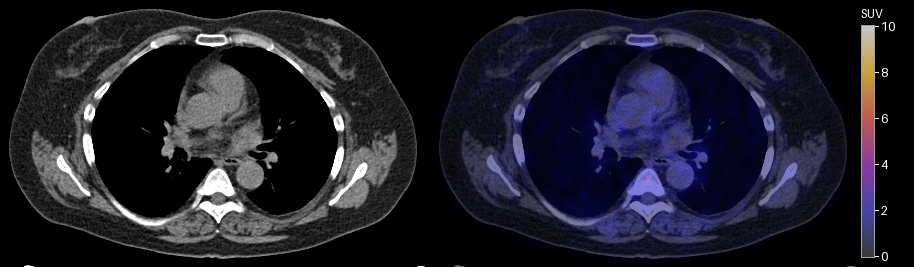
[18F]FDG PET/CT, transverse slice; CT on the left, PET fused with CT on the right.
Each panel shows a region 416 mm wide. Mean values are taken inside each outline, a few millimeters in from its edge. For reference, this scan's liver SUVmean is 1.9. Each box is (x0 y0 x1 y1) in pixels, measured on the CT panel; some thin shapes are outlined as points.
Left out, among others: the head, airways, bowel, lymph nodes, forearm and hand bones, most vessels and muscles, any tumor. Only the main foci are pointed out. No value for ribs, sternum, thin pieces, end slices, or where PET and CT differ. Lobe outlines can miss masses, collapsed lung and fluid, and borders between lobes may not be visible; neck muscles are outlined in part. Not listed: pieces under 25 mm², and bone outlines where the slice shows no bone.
Chest.
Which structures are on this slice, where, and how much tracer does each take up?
Left lower lobe, (248 145 335 213), SUVmean 0.6, well below the liver. Right lower lobe (93 140 210 216): SUVmean 0.7, well below the liver. Right middle lobe, (93 72 180 150), SUVmean 0.6, well below the liver. The left upper lobe is at (224 48 335 151), SUVmean 0.6, well below the liver. Right upper lobe, (125 46 209 88), SUVmean 0.4, well below the liver. Right atrium at (178 92 183 111). Aorta (185 92 221 127) and (236 160 264 190): SUVmean 1.5, below the liver. Junction of the right ventricular outflow tract and the main pulmonary artery, (205 65 244 110), SUVmean 1.5, below the liver. Pulmonary artery: (170 142 193 150) and (270 154 277 161). Left deep back muscles (224 214 264 234): SUVmean 1.2. Right deep back muscles, (173 212 212 234), SUVmean 1.1. Left scapula at (330 163 366 203). Right scapula: (57 156 88 194). Sternum: (194 34 227 46). The vertebra is at (202 169 233 196) and (198 202 243 221), SUVmean 2.1. The right ribs are at (128 42 155 64) and (94 83 109 97) and (85 105 93 121) and (84 135 93 165) and (169 190 202 219) and (116 205 155 224). The left ribs are at (278 52 303 71) and (321 92 334 107) and (335 117 343 130) and (331 148 341 179).